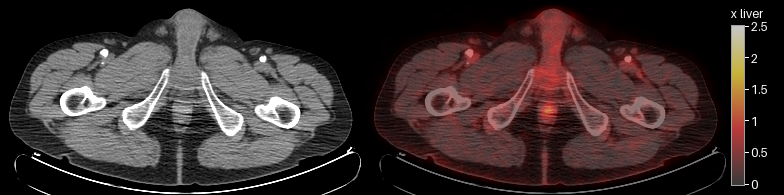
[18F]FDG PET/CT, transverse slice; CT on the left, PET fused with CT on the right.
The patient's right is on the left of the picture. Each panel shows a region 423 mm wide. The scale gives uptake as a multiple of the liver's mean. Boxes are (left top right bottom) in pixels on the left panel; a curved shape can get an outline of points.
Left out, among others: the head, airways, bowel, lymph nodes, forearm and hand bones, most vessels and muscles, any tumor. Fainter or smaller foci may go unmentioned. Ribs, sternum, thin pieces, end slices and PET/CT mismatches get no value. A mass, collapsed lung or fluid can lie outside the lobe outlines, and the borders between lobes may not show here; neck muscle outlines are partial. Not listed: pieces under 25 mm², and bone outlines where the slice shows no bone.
Pelvic level.
| Structure | Location | Uptake |
|---|---|---|
| left gluteus maximus | (200 135 296 167) | mean uptake 0.2 times the liver's |
| right gluteus maximus | (58 123 158 165) | mean uptake 0.2 times the liver's |
| left inferior pubic (ischiopubic) ramus and ischium | outline 202,72 217,98 242,117 241,127 233,135 222,130 211,108 201,84 | mean uptake 0.3 times the liver's |
| right inferior pubic (ischiopubic) ramus and ischium | outline 166,69 167,82 148,117 139,127 130,129 123,121 122,112 143,101 | mean uptake 0.4 times the liver's |
| left femur | (256 97 299 128) | mean uptake 0.3 times the liver's |
| right femur | (60 86 105 115) | mean uptake 0.3 times the liver's |